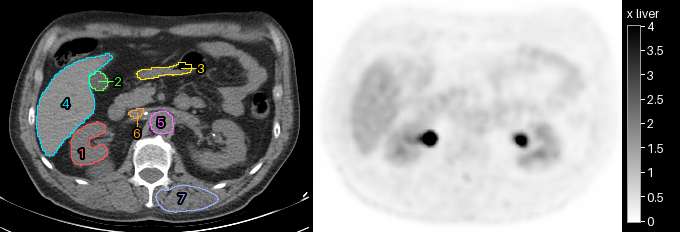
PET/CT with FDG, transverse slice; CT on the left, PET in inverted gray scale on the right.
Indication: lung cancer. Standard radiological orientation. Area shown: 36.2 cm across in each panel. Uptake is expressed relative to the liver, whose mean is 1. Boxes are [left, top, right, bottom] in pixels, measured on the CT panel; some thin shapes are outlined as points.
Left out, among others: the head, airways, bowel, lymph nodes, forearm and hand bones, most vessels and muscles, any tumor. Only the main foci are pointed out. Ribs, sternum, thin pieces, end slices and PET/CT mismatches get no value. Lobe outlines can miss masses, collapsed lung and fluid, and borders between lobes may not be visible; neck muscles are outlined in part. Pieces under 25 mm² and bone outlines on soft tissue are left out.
Abdominal level.
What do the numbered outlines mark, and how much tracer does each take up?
1: right kidney, mean uptake 1.3 times the liver's
2: gallbladder, mean uptake 0.7 times the liver's
3: stomach, mean uptake 0.4 times the liver's
4: liver, here 1.1 times the whole liver's mean
5: aorta, mean uptake 0.8 times the liver's
6: inferior vena cava
7: left deep back muscles, mean uptake 0.3 times the liver's
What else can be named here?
Left kidney: [192, 119, 245, 169]; mean uptake 1.2 times the liver's
Pancreas: [122, 84, 152, 107]; mean uptake 0.9 times the liver's
Right deep back muscles: [76, 186, 146, 210]; mean uptake 0.3 times the liver's
Left psoas: [176, 160, 181, 172]
Right psoas: [123, 159, 129, 170]
Vertebra: [131, 140, 170, 206]; mean uptake 0.6 times the liver's
Right ribs: [29, 113, 33, 124] and [42, 157, 50, 167] and [76, 180, 85, 183]
Left ribs: [274, 124, 279, 136] and [251, 164, 261, 173] and [215, 184, 224, 188]
On PET there is increased uptake at [200, 133, 214, 147], in or next to the left kidney (peak over 4 x liver, where the scale ends). On PET there is increased uptake at [101, 130, 124, 146], in or next to the right kidney (peak over 4 x liver, where the scale ends).